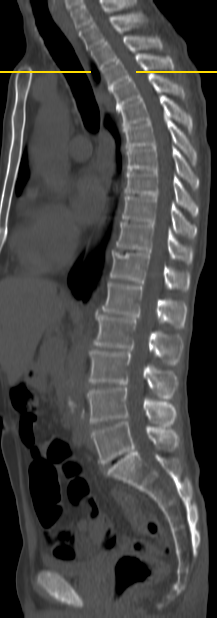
Sagittal CT along the spine; the yellow line, broken over the vertebra, marks the level of the next picture.
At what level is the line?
The slice is at T4.
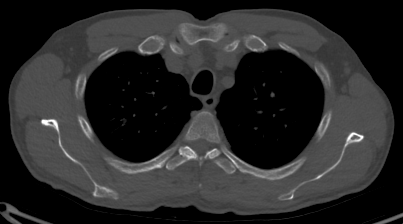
CT, axial slice, bone window.
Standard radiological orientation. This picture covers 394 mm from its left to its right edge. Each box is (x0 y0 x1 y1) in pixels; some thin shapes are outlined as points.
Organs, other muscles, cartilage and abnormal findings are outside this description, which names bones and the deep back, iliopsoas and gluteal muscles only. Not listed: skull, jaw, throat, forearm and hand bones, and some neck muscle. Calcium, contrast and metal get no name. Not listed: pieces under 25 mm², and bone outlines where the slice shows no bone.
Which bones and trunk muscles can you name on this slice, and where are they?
T4: (186 112 219 142) and (180 150 195 158). Part of T5: (166 146 196 169) and (216 159 235 173) and (205 148 218 156). Left rib 1: (247 36 267 52). The left rib 2 is at (279 44 299 56). The left rib 3 is at (315 65 330 89). Left rib 4 at (317 113 330 140). Left rib 5: outline 220,144 243,162 263,170 302,162 286,176 269,179 236,168 221,151. Right rib 1 at (137 36 161 54). Right rib 2 at (98 48 116 62). Right rib 3 at (75 76 85 99). The right rib 4 is at (79 117 92 141). Right rib 5: outline 177,145 178,149 163,164 148,170 129,173 115,167 107,159 140,164. The sternum is at (178 24 227 44). The left clavicle is at (223 37 239 50). Right clavicle at (168 40 183 53). Left scapula: outline 351,132 363,137 345,148 339,162 333,168 319,178 300,185 292,198 279,198 280,195 330,167 339,158 345,139. The right scapula is at outline 42,119 57,121 61,144 66,151 83,165 98,184 115,190 116,197 93,194 93,183 86,172 63,152 56,131 42,124. The left paraspinal muscles are at (204 165 235 191). Right paraspinal muscles: (163 163 195 188).